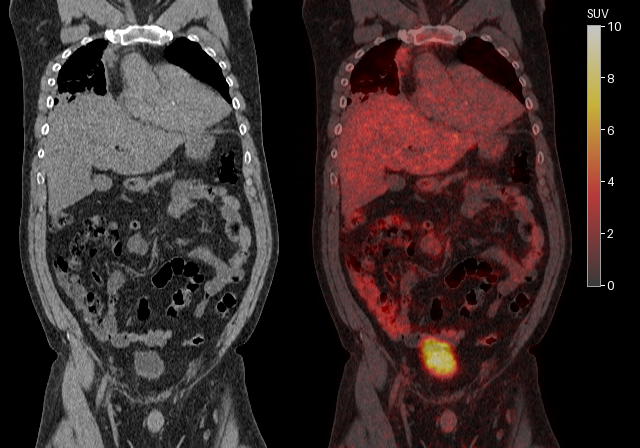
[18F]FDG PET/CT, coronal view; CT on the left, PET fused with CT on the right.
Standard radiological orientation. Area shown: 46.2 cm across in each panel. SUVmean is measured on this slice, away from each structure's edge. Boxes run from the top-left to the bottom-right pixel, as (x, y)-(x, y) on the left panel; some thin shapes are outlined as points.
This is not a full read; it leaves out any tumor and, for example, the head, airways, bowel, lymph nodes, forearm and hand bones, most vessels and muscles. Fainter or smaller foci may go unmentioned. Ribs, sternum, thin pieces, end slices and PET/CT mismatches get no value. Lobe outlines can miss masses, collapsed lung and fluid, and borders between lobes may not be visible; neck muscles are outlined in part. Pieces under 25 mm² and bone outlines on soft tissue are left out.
The plane lies in the front part of the trunk.
Anatomy and uptake:
Urinary bladder: (135, 352)-(162, 378); peak SUV 9.3 in this picture
Gallbladder: (93, 174)-(111, 190); SUVmean 1.0
Liver: (44, 94)-(189, 213); SUVmean 2.6
Right middle lobe: (54, 77)-(84, 102) and (87, 77)-(104, 93)
Left upper lobe: outline (181, 37) (192, 43) (197, 43) (201, 50) (217, 64) (220, 74) (227, 84) (229, 102) (210, 83) (195, 78) (182, 66) (171, 63) (166, 59) (165, 49); SUVmean 0.5
Right upper lobe: (58, 39)-(105, 78); SUVmean 0.7
Pancreas: outline (162, 172) (172, 172) (172, 175) (167, 179) (157, 181) (153, 186) (148, 186) (146, 192) (143, 192) (143, 186) (152, 176) (161, 174); SUVmean 1.5
Stomach: (185, 133)-(214, 158) and (129, 178)-(145, 190); SUVmean 1.8
Myocardium: (176, 90)-(228, 125); SUVmean 1.9
Right atrium: (122, 88)-(152, 123); SUVmean 1.9
Left ventricle: (190, 96)-(220, 119); SUVmean 1.9
Right ventricle: (150, 73)-(206, 132); SUVmean 1.9
Aorta: (127, 56)-(160, 100); SUVmean 1.9
Right femoral artery: (96, 377)-(105, 400)
Portal and splenic vein: (119, 146)-(123, 147)
Pulmonary artery: (155, 66)-(178, 80); SUVmean 1.5
Right iliopsoas: (75, 345)-(93, 387); SUVmean 0.8
Sternum: (121, 24)-(161, 44)
Right ribs: (106, 30)-(122, 44) and (82, 37)-(91, 44) and (62, 51)-(69, 57) and (52, 64)-(60, 70) and (49, 79)-(53, 85) and (47, 97)-(52, 108) and (42, 124)-(48, 134) and (38, 148)-(43, 156) and (37, 172)-(43, 183)
Left ribs: (161, 30)-(172, 40) and (188, 36)-(197, 40) and (204, 49)-(214, 57) and (218, 62)-(224, 68) and (226, 77)-(231, 85) and (232, 99)-(238, 108) and (239, 126)-(245, 134) and (244, 150)-(250, 162)
Increased uptake in or close to the urinary bladder lies at (127, 337)-(162, 374); peak SUV 9.3 in this picture.
There is also increased uptake at (98, 324)-(100, 329) (peak SUV 4.1 in this picture), outside the named organs.